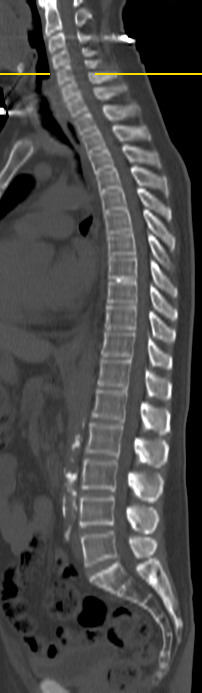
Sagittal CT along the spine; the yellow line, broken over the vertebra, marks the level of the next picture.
Level: C5.
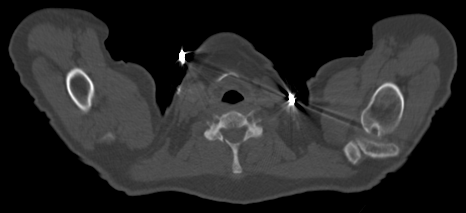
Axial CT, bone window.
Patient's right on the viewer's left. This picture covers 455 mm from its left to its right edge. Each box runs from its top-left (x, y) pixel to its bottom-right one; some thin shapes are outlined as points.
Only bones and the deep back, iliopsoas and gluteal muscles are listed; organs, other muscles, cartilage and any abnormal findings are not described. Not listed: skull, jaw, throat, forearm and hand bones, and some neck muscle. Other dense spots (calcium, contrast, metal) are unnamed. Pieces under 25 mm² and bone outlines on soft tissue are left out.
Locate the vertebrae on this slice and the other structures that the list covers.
[{"structure": "C5", "location": "(204, 110) to (262, 141)"}, {"structure": "part of C6", "location": "(226, 141) to (240, 172)"}, {"structure": "left clavicle", "location": "(342, 140) to (360, 163)"}, {"structure": "left humerus", "location": "(360, 82) to (403, 140)"}, {"structure": "right humerus", "location": "(66, 68) to (95, 114)"}, {"structure": "left scapula", "location": "(356, 135) to (399, 159)"}, {"structure": "right scapula", "location": "(100, 133) to (113, 141)"}, {"structure": "left paraspinal muscles (part)", "location": "(246, 145) to (266, 167)"}, {"structure": "right paraspinal muscles (part)", "location": "(207, 154) to (223, 166)"}]